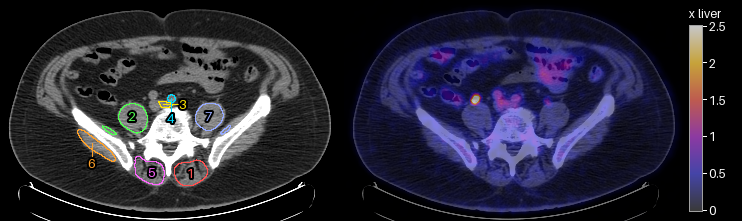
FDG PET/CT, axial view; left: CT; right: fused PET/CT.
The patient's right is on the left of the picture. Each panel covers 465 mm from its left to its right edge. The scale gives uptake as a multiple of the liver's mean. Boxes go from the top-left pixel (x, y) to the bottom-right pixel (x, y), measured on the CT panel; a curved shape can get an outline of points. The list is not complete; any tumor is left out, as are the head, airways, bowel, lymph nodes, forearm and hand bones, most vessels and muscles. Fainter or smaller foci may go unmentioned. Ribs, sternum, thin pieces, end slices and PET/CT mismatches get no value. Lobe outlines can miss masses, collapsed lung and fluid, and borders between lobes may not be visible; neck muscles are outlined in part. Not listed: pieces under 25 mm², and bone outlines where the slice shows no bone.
Level of the iliac crests.
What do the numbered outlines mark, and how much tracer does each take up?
1: left deep back muscles, mean uptake 0.3 times the liver's
2: right psoas and iliacus, mean uptake 0.4 times the liver's
3: left common iliac vein
4: left common iliac artery
5: right deep back muscles, mean uptake 0.4 times the liver's
6: right gluteus medius, mean uptake 0.3 times the liver's
7: left psoas and iliacus, mean uptake 0.3 times the liver's
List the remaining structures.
Right iliac artery: (148, 91) to (157, 99)
Right common iliac vein: (149, 101) to (159, 111)
Left gluteus medius: (223, 122) to (263, 159); mean uptake 0.3 times the liver's
Left ilium: outline (265, 96) (269, 100) (268, 112) (236, 137) (224, 150) (217, 165) (212, 167) (209, 163) (209, 156) (216, 140) (238, 125) (250, 113) (257, 101); mean uptake 0.5 times the liver's
Right ilium: outline (73, 112) (81, 113) (102, 131) (119, 140) (131, 159) (130, 167) (126, 169) (110, 148) (80, 125); mean uptake 0.6 times the liver's
Vertebra: (138, 109) to (207, 146) and outline (181, 145) (188, 154) (183, 153) (171, 163) (168, 175) (165, 163) (159, 157) (148, 157) (150, 151) (156, 146) (160, 147) (159, 149) (166, 157) (171, 157); mean uptake 0.5 times the liver's
There is also increased uptake at (127, 95) to (135, 103) (peak above 2.5 times the liver's mean, the top of the scale), outside the named organs.